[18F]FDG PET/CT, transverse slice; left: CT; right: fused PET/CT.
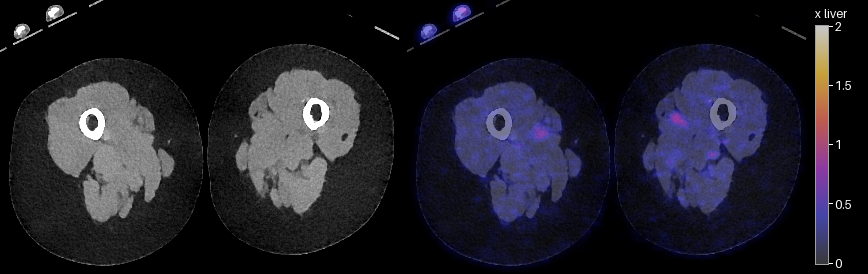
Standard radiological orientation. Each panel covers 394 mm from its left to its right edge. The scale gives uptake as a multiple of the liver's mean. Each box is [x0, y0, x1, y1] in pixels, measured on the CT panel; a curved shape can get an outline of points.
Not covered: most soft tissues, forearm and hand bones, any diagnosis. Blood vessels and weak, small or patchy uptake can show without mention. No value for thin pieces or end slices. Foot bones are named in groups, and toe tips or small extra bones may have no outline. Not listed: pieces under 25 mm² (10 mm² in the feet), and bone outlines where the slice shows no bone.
The slice passes through the thighs.
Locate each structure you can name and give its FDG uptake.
Structures:
Left femur: [303, 97, 329, 128]; mean uptake 0.1 times the liver's
Right femur: [79, 106, 105, 139]; mean uptake 0.1 times the liver's